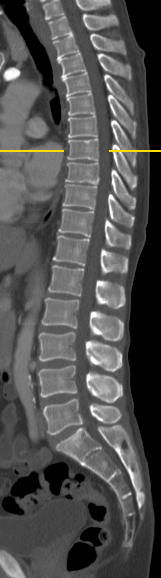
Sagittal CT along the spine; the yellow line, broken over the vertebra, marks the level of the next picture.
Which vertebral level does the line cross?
Level: T8.
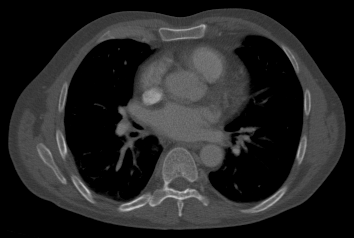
Axial CT, bone window.
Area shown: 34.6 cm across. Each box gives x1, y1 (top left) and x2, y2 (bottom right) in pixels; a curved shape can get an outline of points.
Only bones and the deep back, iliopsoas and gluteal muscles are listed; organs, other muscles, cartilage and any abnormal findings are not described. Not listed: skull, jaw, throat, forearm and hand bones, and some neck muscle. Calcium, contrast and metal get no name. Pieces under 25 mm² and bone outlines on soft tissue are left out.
| Structure | Location |
|---|---|
| part of T7 | x1=177 y1=200 x2=183 y2=215 |
| T8 vertebra | x1=149 y1=148 x2=208 y2=205 |
| left 5th rib | x1=283 y1=48 x2=299 y2=73 |
| left 6th rib | x1=304 y1=91 x2=309 y2=115 |
| left 7th rib | x1=297 y1=137 x2=305 y2=165 |
| left 8th rib | x1=240 y1=188 x2=285 y2=212 |
| right 4th rib | x1=98 y1=31 x2=108 y2=41 |
| right 5th rib | x1=58 y1=85 x2=66 y2=111 |
| right 6th rib | x1=56 y1=131 x2=66 y2=161 |
| right 7th rib | x1=72 y1=176 x2=95 y2=202 |
| right 8th rib | x1=118 y1=193 x2=151 y2=211 |
| sternum | x1=159 y1=25 x2=201 y2=40 |
| right scapula | outline 39,144 44,145 50,151 65,182 62,182 42,160 37,151 |
| left deep back muscles | x1=184 y1=200 x2=226 y2=219 |
| right deep back muscles | x1=141 y1=200 x2=176 y2=219 |